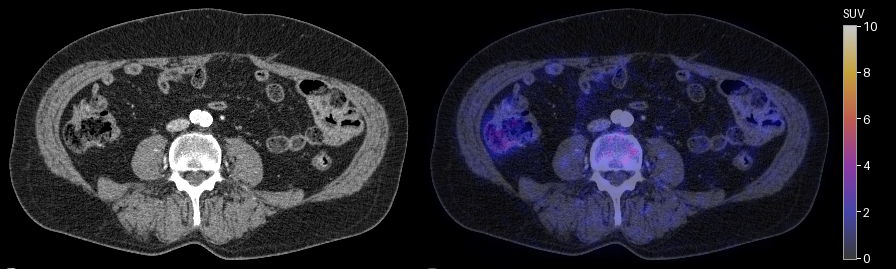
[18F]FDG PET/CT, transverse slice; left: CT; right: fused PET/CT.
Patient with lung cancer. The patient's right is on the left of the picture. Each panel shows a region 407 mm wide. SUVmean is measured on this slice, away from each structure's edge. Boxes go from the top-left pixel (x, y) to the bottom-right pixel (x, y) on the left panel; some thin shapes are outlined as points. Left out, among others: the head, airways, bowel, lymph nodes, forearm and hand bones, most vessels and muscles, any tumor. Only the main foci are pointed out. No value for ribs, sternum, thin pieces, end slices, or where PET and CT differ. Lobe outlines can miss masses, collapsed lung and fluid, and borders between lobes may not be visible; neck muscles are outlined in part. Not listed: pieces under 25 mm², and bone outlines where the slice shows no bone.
Abdomen.
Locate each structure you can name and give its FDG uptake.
The aorta is at (192, 111) to (209, 124). Inferior vena cava at (167, 119) to (189, 130). The left deep back muscles are at (204, 191) to (266, 241), SUVmean 0.8. Right deep back muscles (119, 190) to (191, 239): SUVmean 0.8. Left psoas, (227, 139) to (260, 182), SUVmean 0.9. Right psoas, (133, 136) to (165, 178), SUVmean 1.1. The vertebra is at (169, 134) to (223, 222), SUVmean 2.2.